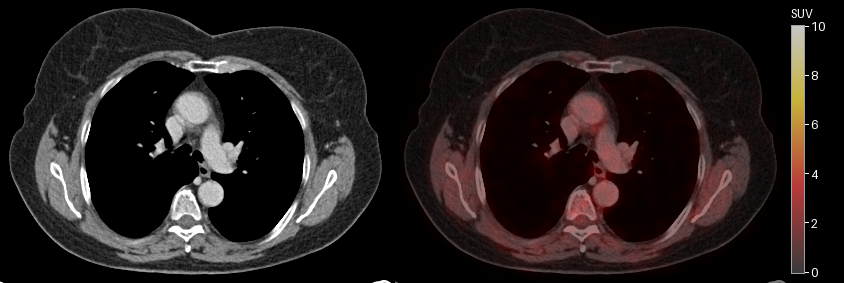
FDG PET/CT, axial slice; left: CT; right: fused PET/CT.
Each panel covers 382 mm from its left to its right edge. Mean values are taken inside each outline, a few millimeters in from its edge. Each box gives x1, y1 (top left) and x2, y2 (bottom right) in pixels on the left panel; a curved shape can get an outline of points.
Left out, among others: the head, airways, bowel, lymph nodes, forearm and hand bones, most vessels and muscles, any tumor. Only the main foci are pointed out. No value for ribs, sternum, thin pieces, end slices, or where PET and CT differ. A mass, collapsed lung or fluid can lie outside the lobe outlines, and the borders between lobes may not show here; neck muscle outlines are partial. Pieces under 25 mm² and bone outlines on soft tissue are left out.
Thoracic level.
Anatomy and uptake:
Lower lobe of the left lung: x1=208 y1=188 x2=283 y2=240; mean SUV 0.3
Lower lobe of the right lung: outline 185,158 195,162 192,170 195,177 176,188 163,220 146,234 138,237 121,234 99,214 93,199 110,207 140,201 157,182 180,167; mean SUV 0.4
Upper lobe of the left lung: x1=205 y1=71 x2=303 y2=212; mean SUV 0.4
Upper lobe of the right lung: x1=85 y1=62 x2=193 y2=206; mean SUV 0.4
Aorta: x1=176 y1=93 x2=209 y2=124 and x1=197 y1=181 x2=223 y2=206; mean SUV 1.6
Pulmonary artery: x1=202 y1=127 x2=232 y2=172; mean SUV 1.6
Left paraspinal muscles: x1=191 y1=236 x2=220 y2=254; mean SUV 1.1
Right paraspinal muscles: x1=153 y1=235 x2=183 y2=250; mean SUV 1.1
Left scapula: x1=297 y1=170 x2=336 y2=221
Right scapula: x1=50 y1=163 x2=79 y2=216
Sternum: x1=189 y1=61 x2=220 y2=71
Vertebrae (parts of two levels): x1=173 y1=190 x2=200 y2=220 and x1=168 y1=225 x2=203 y2=240 and x1=185 y1=245 x2=189 y2=250; mean SUV 1.9
Right ribs: x1=102 y1=79 x2=120 y2=95 and x1=82 y1=121 x2=90 y2=143 and x1=80 y1=168 x2=90 y2=204
Left ribs: x1=291 y1=102 x2=304 y2=127 and x1=302 y1=156 x2=309 y2=181 and x1=264 y1=204 x2=295 y2=241